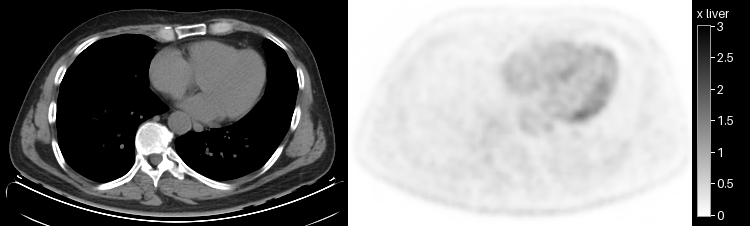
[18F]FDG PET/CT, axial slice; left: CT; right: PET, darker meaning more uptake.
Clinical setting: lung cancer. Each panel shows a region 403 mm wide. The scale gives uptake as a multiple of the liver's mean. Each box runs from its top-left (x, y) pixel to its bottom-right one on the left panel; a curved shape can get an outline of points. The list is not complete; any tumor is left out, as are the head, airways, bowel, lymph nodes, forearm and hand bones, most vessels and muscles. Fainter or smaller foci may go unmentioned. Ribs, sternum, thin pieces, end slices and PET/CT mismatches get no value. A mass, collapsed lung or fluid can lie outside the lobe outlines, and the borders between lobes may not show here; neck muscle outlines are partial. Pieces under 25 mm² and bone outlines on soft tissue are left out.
Thoracic level.
On this slice:
- Left lower lobe: (176, 116) to (289, 180); mean uptake 0.3 times the liver's
- Right lower lobe: (56, 89) to (167, 182); mean uptake 0.3 times the liver's
- Right middle lobe: (60, 34) to (153, 97); mean uptake 0.2 times the liver's
- Left upper lobe: (241, 40) to (298, 124); mean uptake 0.2 times the liver's
- Myocardium: outline (245, 49) (254, 50) (262, 56) (266, 65) (264, 86) (258, 100) (247, 113) (236, 119) (219, 120) (217, 116) (239, 109) (254, 92) (260, 75) (257, 61) (252, 56) (242, 55) (198, 84) (197, 78) (224, 56)
- Left atrium: (180, 92) to (216, 120); mean uptake 0.6 times the liver's
- Right atrium: (148, 50) to (192, 98); mean uptake 0.6 times the liver's
- Left ventricle: (198, 56) to (259, 115); mean uptake 0.7 times the liver's
- Right ventricle: (174, 40) to (236, 78); mean uptake 0.7 times the liver's
- Aorta: (168, 111) to (191, 134); mean uptake 0.6 times the liver's
- Left deep back muscles: (159, 175) to (205, 197); mean uptake 0.3 times the liver's
- Right deep back muscles: (123, 175) to (151, 197); mean uptake 0.3 times the liver's
- Sternum: (176, 24) to (206, 37)
- Vertebrae (parts of two levels): (136, 123) to (168, 154) and outline (164, 154) (165, 157) (181, 171) (181, 179) (175, 176) (167, 166) (158, 166) (162, 162) and (142, 161) to (150, 169) and (145, 167) to (167, 184)
- Right ribs: (75, 39) to (94, 54) and (54, 67) to (64, 84) and (49, 103) to (55, 123) and (52, 142) to (64, 169) and outline (137, 155) (141, 163) (130, 179) (110, 188) (99, 188) (101, 185) (110, 183) (128, 173) (133, 167)
- Left ribs: (268, 35) to (285, 48) and (297, 69) to (303, 88) and (290, 108) to (299, 130) and (261, 148) to (282, 173) and outline (169, 148) (190, 169) (207, 179) (228, 185) (228, 188) (211, 186) (184, 172) (170, 158)